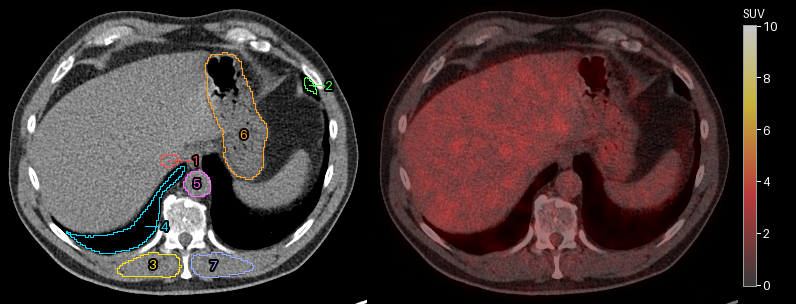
FDG PET/CT, axial view; left: CT; right: fused PET/CT.
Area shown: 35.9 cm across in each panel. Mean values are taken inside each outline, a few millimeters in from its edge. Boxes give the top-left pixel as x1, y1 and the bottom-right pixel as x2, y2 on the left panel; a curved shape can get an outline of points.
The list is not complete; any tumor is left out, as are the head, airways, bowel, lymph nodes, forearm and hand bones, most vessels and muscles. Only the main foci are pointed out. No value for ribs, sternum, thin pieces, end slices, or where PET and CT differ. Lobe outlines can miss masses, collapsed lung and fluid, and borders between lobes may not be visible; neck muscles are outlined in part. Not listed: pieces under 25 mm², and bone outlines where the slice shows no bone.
Lower chest and upper abdomen.
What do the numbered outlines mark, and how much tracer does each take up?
1: IVC
2: upper lobe of the left lung
3: right paraspinal muscles, mean SUV 1.0
4: lower lobe of the right lung, mean SUV 0.8, below the liver
5: aorta, mean SUV 1.6, below the liver
6: stomach with its contents, mean SUV 1.5, below the liver
7: left paraspinal muscles, mean SUV 0.9
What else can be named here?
Liver: x1=34 y1=51 x2=222 y2=233; mean SUV 2.0
Lower lobe of the left lung: outline 327,134 329,150 323,184 306,217 275,244 239,248 223,241 211,216 213,183 203,170 203,160 212,158 221,173 226,174 233,197 229,198 230,204 237,214 253,220 276,217 293,211 310,197 327,159; mean SUV 0.6, well below the liver
Spleen: x1=234 y1=149 x2=309 y2=208; mean SUV 1.6, below the liver
Vertebrae (parts of two levels): x1=163 y1=197 x2=206 y2=253 and x1=182 y1=258 x2=190 y2=277; mean SUV 1.2
Right ribs: x1=53 y1=61 x2=70 y2=80 and x1=28 y1=115 x2=35 y2=130 and x1=28 y1=166 x2=38 y2=188 and x1=48 y1=223 x2=78 y2=248 and x1=139 y1=228 x2=163 y2=251
Left ribs: x1=302 y1=64 x2=321 y2=87 and x1=330 y1=120 x2=336 y2=136 and x1=325 y1=165 x2=332 y2=185 and x1=287 y1=218 x2=313 y2=245 and x1=207 y1=231 x2=230 y2=251